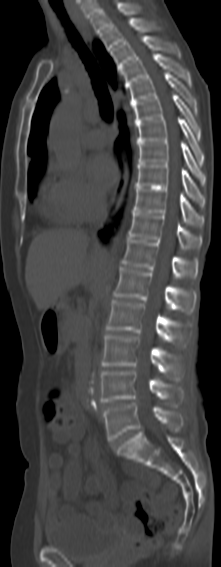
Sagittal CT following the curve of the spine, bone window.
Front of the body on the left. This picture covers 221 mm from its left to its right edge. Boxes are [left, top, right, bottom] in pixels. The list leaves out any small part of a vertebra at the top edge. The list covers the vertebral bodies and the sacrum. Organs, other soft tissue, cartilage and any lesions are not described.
C7: [82, 0, 97, 15] (cut by the top edge). T1 at [91, 13, 109, 30]. T2: [101, 28, 121, 45]. T3 at [111, 44, 133, 64]. T4: [122, 60, 145, 81]. T5: [129, 79, 154, 100]. The T6 vertebra is at [134, 99, 161, 120]. T7: [139, 120, 166, 140]. The T8 vertebra is at [140, 141, 167, 161]. T9 at [139, 165, 167, 188]. The T10 vertebra is at [135, 189, 166, 212]. The T11 vertebra is at [131, 215, 163, 239]. T12: [123, 240, 157, 266]. L1: [114, 270, 150, 296]. L2: [109, 303, 144, 330]. L3 at [104, 336, 139, 365]. L4 at [101, 372, 134, 401]. L5 at [105, 405, 139, 437]. Sacrum and coccyx: [115, 429, 205, 548].